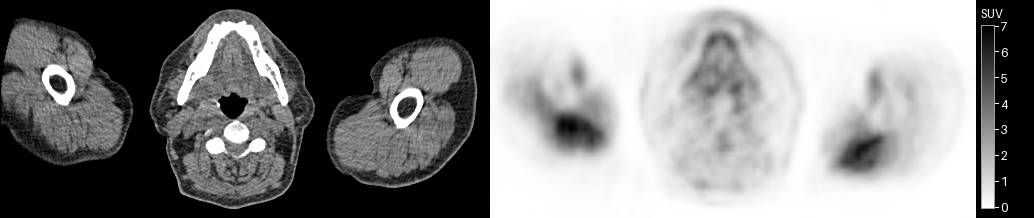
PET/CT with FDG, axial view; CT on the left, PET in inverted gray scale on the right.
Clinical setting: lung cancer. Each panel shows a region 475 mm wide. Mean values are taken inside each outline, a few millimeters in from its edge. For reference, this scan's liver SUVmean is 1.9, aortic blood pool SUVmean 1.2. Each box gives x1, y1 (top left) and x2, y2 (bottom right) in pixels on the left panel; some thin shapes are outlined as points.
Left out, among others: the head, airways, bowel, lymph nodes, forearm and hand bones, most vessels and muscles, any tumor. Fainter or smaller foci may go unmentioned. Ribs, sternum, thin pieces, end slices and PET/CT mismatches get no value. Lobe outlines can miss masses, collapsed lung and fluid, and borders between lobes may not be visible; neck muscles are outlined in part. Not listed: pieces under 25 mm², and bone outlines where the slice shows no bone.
Level of the middle cervical spine.
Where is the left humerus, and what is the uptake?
At x1=390 y1=88 x2=422 y2=129; SUVmean about 1.3.
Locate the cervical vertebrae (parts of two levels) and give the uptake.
At x1=224 y1=122 x2=248 y2=142 and x1=206 y1=139 x2=223 y2=150 and x1=249 y1=139 x2=264 y2=148 and x1=210 y1=146 x2=221 y2=153 and x1=252 y1=146 x2=263 y2=151; SUVmean about 2.1.
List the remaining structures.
Right humerus: x1=42 y1=65 x2=74 y2=105; SUVmean about 1.4
An area of increased uptake lies in the right arm or shoulder, covering x1=41 y1=88 x2=116 y2=151; peak over SUV 7, where the scale ends. Increased uptake in the left arm or shoulder covers x1=345 y1=122 x2=402 y2=173 (peak SUV 6.5 in this picture). An area of increased uptake lies at the level of the middle of the neck, over 4 cm in front of the spine, near the midline, covering x1=196 y1=30 x2=266 y2=114; peak SUV 5.0 in this picture. Focal uptake in the right arm or shoulder, at x1=82 y1=66 x2=93 y2=85: peak SUV 3.6 in this picture. Focal uptake in the left arm or shoulder, at x1=380 y1=73 x2=390 y2=99: peak SUV 3.4 in this picture. Focal uptake at the level of the middle of the neck, over 4 cm in front of the spine, at x1=254 y1=23 x2=261 y2=31: peak SUV 2.8 in this picture.